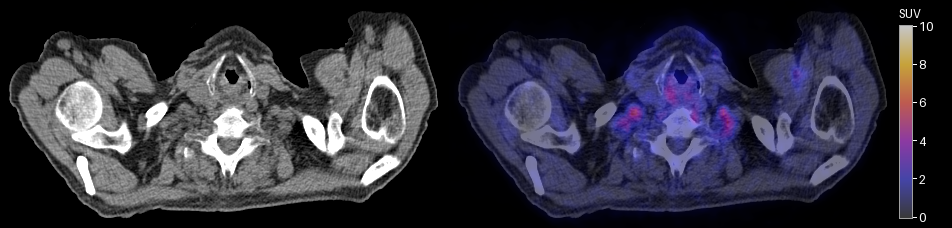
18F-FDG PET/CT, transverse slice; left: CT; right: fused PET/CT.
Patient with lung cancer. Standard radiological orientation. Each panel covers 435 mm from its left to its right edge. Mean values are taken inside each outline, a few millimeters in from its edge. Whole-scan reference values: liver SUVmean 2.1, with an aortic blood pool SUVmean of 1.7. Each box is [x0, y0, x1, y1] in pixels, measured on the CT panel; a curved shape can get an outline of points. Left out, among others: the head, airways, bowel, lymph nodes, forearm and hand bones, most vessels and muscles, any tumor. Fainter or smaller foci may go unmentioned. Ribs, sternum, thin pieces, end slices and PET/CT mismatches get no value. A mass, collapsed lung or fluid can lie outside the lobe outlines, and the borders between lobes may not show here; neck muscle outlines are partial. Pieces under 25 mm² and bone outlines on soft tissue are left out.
Lower neck.
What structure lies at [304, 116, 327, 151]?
Left clavicle, SUVmean about 0.6.
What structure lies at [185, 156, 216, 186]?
Right deep back muscles (part), SUVmean about 0.8.
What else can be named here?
Right humerus: [55, 81, 103, 133]; SUVmean about 0.6
Right scapula: [71, 121, 131, 151] and [76, 156, 94, 193]; SUVmean about 0.8
Left scapula: [362, 154, 398, 183] and [327, 114, 347, 153]; SUVmean about 0.7
Vertebrae (parts of three levels): [214, 108, 259, 134] and outline 217,131 216,146 224,155 233,155 247,135 269,141 257,144 236,161 232,174 227,170 224,175 216,156 205,152 199,141 190,140 185,135 203,133 210,136 and [185, 148, 192, 155]; SUVmean about 1.4
Right clavicle: [145, 103, 166, 129]; SUVmean about 0.5
Left humerus: [361, 74, 405, 143]; SUVmean about 0.4
Left deep back muscles (part): [234, 156, 267, 187]; SUVmean about 0.8
Focal uptake in the lower neck, far right of the midline, at [169, 107, 192, 129]: peak SUV 4.9 in this picture. There is a focus of increased uptake in the lower neck, far left of the midline (peak SUV 4.6 in this picture), at [270, 108, 284, 134]. There is a focus of increased uptake in the lower neck, near the midline, in front of the spine (peak SUV 4.1 in this picture), at [215, 82, 227, 103]. There is a focus of increased uptake in the lower neck, left of the midline, next to the spine (peak SUV 3.9 in this picture), at [242, 109, 248, 121]. A focus of increased uptake lies in the lower neck, near the midline, in front of the spine, at [235, 93, 241, 98]; peak SUV 3.1 in this picture. At the edge of a vertebra, degenerative change or muscle can take up FDG; infection, inflammation or a tumor can look the same.